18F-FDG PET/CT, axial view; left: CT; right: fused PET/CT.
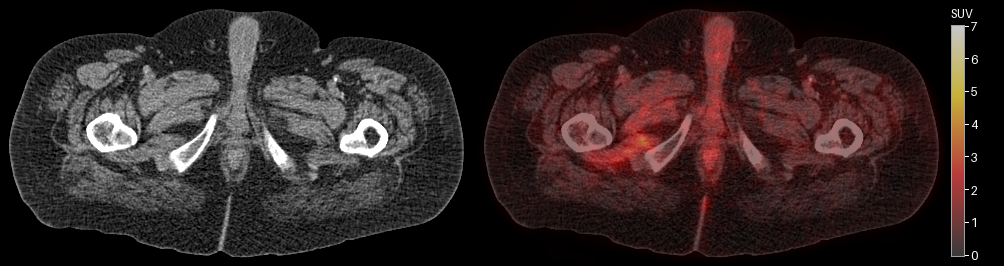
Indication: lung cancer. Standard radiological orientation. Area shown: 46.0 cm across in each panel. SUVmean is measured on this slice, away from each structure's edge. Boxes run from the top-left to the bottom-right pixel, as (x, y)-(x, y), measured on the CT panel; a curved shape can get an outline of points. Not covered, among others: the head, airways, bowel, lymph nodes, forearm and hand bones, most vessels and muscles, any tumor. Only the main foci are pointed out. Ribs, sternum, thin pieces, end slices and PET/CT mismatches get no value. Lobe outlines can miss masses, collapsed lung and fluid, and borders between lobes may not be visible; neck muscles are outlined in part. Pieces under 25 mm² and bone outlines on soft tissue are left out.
Pelvic level.
Left gluteus maximus (266, 171)-(396, 220): mean SUV 0.4. The right gluteus maximus is at (69, 158)-(202, 211), mean SUV 0.6. Right iliopsoas muscle: (118, 100)-(129, 114). Left ischiopubic ramus and ischium: (264, 130)-(289, 168). Right ischiopubic ramus and ischium outline (214, 114) (217, 115) (216, 122) (202, 151) (185, 170) (175, 168) (169, 159) (170, 152) (197, 137): mean SUV 1.0. Left femur, (340, 118)-(387, 156), mean SUV 0.8. The right femur is at (86, 113)-(136, 151), mean SUV 0.9.